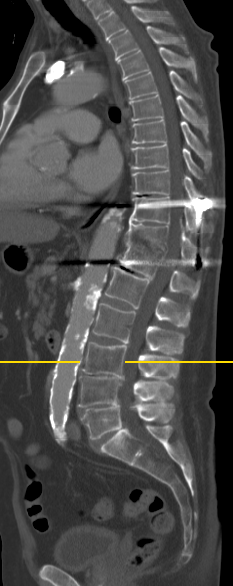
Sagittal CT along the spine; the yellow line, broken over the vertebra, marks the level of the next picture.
The slice is at L3.
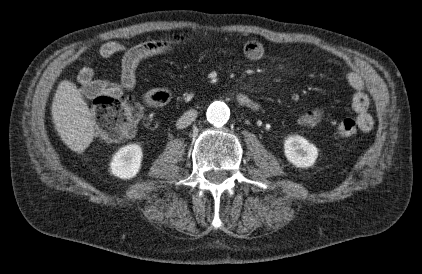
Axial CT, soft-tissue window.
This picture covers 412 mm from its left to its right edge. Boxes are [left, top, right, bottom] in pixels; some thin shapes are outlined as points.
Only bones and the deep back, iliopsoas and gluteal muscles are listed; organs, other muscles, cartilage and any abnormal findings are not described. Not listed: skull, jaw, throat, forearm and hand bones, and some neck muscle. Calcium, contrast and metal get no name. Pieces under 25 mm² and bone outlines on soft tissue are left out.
[{"structure": "L3", "location": "outline 204,131 234,134 242,148 237,167 203,170 204,179 220,185 238,173 265,185 235,179 234,184 218,197 220,226 217,227 213,226 215,199 212,191 203,189 198,181 194,186 176,184 192,173 193,147"}, {"structure": "left paraspinal muscles", "location": "[224, 190, 289, 234]"}, {"structure": "right paraspinal muscles", "location": "[145, 191, 211, 233]"}, {"structure": "left psoas muscle", "location": "[246, 136, 280, 178]"}, {"structure": "right psoas muscle", "location": "[150, 140, 183, 181]"}]